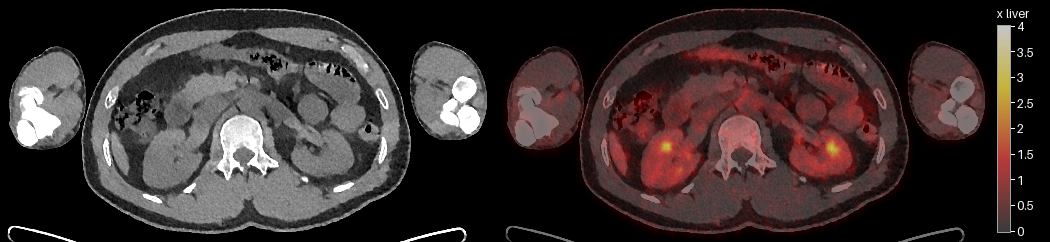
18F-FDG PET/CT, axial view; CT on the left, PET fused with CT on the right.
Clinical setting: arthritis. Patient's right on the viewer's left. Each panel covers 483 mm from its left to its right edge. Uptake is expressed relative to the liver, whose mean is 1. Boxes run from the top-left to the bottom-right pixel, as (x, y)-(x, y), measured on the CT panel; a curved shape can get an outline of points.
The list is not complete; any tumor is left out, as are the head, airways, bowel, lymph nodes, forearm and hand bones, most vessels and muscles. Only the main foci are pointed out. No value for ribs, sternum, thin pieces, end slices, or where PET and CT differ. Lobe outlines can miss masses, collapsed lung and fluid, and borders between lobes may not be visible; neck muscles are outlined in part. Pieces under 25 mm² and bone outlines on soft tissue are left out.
Abdominal level.
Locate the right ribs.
At (105, 92)-(115, 106) and (103, 140)-(110, 163) and (183, 183)-(195, 193) and (143, 194)-(161, 202).
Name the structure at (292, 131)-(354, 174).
Left kidney, about 1.3 x liver.
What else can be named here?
Aorta: (238, 96)-(257, 112); about 0.8 x liver
Liver: (111, 134)-(128, 173)
Left psoas muscle: (266, 134)-(272, 149)
Right paraspinal muscles: (170, 175)-(242, 219); about 0.2 x liver
Right psoas muscle: (211, 140)-(218, 157)
Left humerus: (441, 113)-(458, 125)
Right humerus: (20, 97)-(59, 138); about 0.1 x liver
Vertebra: (211, 116)-(277, 178); about 0.7 x liver
Right kidney: (143, 129)-(200, 187); about 1.2 x liver
Left ribs: (376, 89)-(387, 108) and (379, 137)-(386, 162) and (334, 183)-(353, 192)
IVC: (194, 97)-(225, 122); about 0.6 x liver
Pancreas: (184, 73)-(230, 101); about 0.5 x liver
Left paraspinal muscles: (253, 169)-(321, 216); about 0.2 x liver
On PET there is increased uptake at (329, 141)-(340, 155), in or next to the left kidney (up to 2.9 x liver). On PET there is increased uptake at (163, 142)-(173, 151), in or next to the right kidney (up to 2.9 x liver).